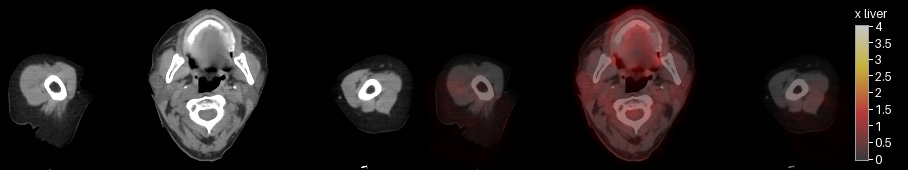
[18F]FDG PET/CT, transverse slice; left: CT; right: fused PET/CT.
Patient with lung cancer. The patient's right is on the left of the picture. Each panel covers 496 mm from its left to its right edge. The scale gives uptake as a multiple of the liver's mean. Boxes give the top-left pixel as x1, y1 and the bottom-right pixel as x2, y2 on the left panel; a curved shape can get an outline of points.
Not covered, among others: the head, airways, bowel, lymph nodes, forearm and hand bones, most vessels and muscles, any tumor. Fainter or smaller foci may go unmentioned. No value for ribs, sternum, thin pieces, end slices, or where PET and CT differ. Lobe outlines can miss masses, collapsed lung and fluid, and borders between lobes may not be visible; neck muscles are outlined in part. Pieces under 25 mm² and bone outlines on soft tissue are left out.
Level of the upper cervical spine.
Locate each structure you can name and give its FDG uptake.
Anatomy and uptake:
- Left humerus: x1=359 y1=78 x2=381 y2=99; about 0.1 x liver
- Right humerus: x1=44 y1=74 x2=65 y2=99; about 0.2 x liver
- Cervical vertebra: x1=187 y1=95 x2=224 y2=132; about 0.5 x liver